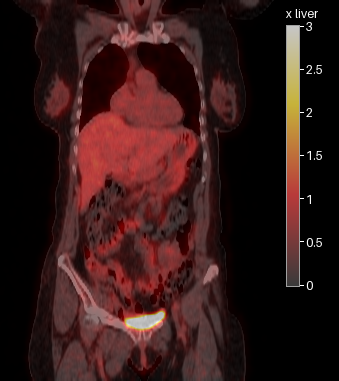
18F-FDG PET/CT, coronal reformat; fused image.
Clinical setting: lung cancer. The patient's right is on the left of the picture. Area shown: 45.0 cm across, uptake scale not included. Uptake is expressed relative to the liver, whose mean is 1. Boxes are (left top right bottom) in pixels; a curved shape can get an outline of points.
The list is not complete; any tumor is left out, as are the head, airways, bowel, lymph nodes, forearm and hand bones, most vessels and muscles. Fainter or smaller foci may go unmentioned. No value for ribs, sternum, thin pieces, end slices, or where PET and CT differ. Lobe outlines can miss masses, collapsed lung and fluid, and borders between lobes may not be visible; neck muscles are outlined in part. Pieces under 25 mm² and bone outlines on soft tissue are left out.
The plane lies in the front part of the trunk.
[{"structure": "urinary bladder", "location": "(127 315 156 327)", "uptake": "peak above 3 times the liver's mean, the top of the scale"}, {"structure": "liver", "location": "(78 112 183 214)", "uptake": "here 1.0 times the whole liver's mean"}, {"structure": "left lower lobe", "location": "(190 125 199 133)"}, {"structure": "right lower lobe", "location": "(80 122 84 127)"}, {"structure": "right middle lobe", "location": "(80 91 112 121)", "uptake": "mean uptake 0.3 times the liver's"}, {"structure": "left upper lobe", "location": "(138 44 200 127)", "uptake": "mean uptake 0.2 times the liver's"}, {"structure": "right upper lobe", "location": "(83 44 127 93)", "uptake": "mean uptake 0.3 times the liver's"}, {"structure": "pancreas", "location": "(133 166 162 180)", "uptake": "mean uptake 0.8 times the liver's"}, {"structure": "stomach", "location": "(149 128 196 193)", "uptake": "mean uptake 0.8 times the liver's"}, {"structure": "myocardium", "location": "(147 94 182 124)"}, {"structure": "right atrium", "location": "(110 84 131 115)", "uptake": "mean uptake 0.8 times the liver's"}, {"structure": "left ventricle", "location": "(157 97 179 121)", "uptake": "mean uptake 0.7 times the liver's"}, {"structure": "right ventricle", "location": "(127 78 163 127)", "uptake": "mean uptake 0.7 times the liver's"}, {"structure": "left external iliac or femoral artery", "location": "(174 303 179 308)"}, {"structure": "left femoral artery", "location": "(181 325 184 330)"}, {"structure": "right external iliac or femoral artery", "location": "(108 297 109 302)"}, {"structure": "left external iliac or femoral vein", "location": "(171 306 179 330)"}, {"structure": "right external iliac or femoral vein", "location": "(108 303 112 311)"}, {"structure": "pulmonary artery", "location": "(136 69 154 83)", "uptake": "mean uptake 0.6 times the liver's"}, {"structure": "right gluteus medius", "location": "(53 275 66 321)", "uptake": "mean uptake 0.3 times the liver's"}, {"structure": "right gluteus minimus", "location": "(64 275 77 311)", "uptake": "mean uptake 0.3 times the liver's"}, {"structure": "left iliopsoas", "location": "(181 278 201 327)", "uptake": "mean uptake 0.3 times the liver's"}, {"structure": "right iliopsoas", "location": "(83 281 106 308) and (82 331 95 346)", "uptake": "mean uptake 0.4 times the liver's"}, {"structure": "left pubic bone", "location": "(143 322 161 339)"}, {"structure": "left ilium", "location": "(204 265 217 283)"}, {"structure": "right ilium, acetabulum and pubic bone", "location": "outline 63,253 68,256 69,264 74,274 82,281 95,305 99,309 104,309 109,315 113,315 114,319 119,319 125,325 130,325 136,331 140,331 138,343 135,343 135,340 126,330 122,330 121,327 114,327 113,324 102,324 97,314 94,314 93,311 86,311 82,297 77,293 72,278 63,268 60,268 58,259", "uptake": "mean uptake 0.5 times the liver's"}, {"structure": "left clavicle", "location": "(152 25 162 33)"}, {"structure": "right clavicle", "location": "(119 25 128 36)"}, {"structure": "right femur", "location": "(85 312 99 327)"}, {"structure": "sternum", "location": "(125 31 156 46)"}, {"structure": "right ribs", "location": "(113 37 114 43) and (98 47 101 52) and (85 62 88 71) and (80 81 82 86) and (78 97 81 102) and (77 109 80 118) and (75 125 77 136) and (74 144 77 152) and (72 166 75 171)"}, {"structure": "left ribs", "location": "(180 47 183 52) and (194 69 197 74) and (198 81 201 90) and (201 100 203 108) and (199 116 202 124) and (201 134 204 140) and (203 150 205 161) and (203 175 205 180)"}]
Increased uptake in or close to the urinary bladder lies at (125 312 164 330); peak above 3 times the liver's mean, the top of the scale.